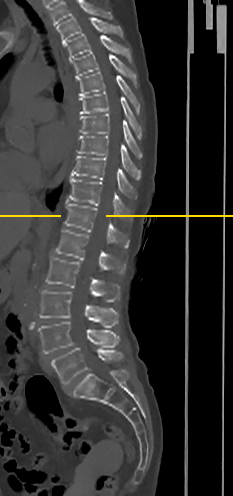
Sagittal CT along the spine; the yellow line, broken over the vertebra, marks the level of the next picture.
The line runs through the body of T12.
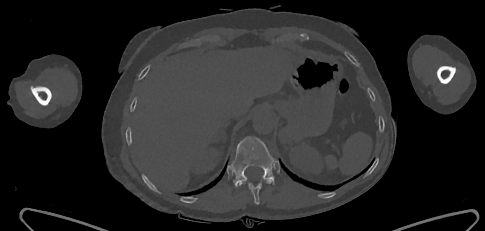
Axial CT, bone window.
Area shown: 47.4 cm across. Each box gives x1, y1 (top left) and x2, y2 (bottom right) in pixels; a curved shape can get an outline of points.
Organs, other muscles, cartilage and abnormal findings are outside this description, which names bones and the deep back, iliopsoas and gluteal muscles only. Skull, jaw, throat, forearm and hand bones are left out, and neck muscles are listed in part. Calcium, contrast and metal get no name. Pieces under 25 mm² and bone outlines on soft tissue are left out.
| Structure | Location |
|---|---|
| part of T11 | x1=253 y1=188 x2=258 y2=203 |
| T12 vertebra | x1=232 y1=136 x2=277 y2=190 |
| left 7th rib | x1=345 y1=51 x2=359 y2=65 |
| left 8th rib | x1=368 y1=88 x2=374 y2=101 |
| left 9th rib | x1=379 y1=116 x2=384 y2=132 |
| left 10th rib | x1=363 y1=157 x2=378 y2=178 |
| left 11th rib | x1=318 y1=193 x2=334 y2=198 |
| left 12th rib | x1=274 y1=163 x2=279 y2=172 |
| right 7th rib | x1=138 y1=65 x2=150 y2=79 |
| right 8th rib | x1=131 y1=97 x2=136 y2=112 |
| right 9th rib | x1=126 y1=126 x2=131 y2=144 |
| right 10th rib | x1=141 y1=174 x2=160 y2=193 |
| right 11th rib | x1=180 y1=197 x2=196 y2=202 |
| right 12th rib | x1=227 y1=166 x2=232 y2=176 |
| left humerus | x1=438 y1=64 x2=457 y2=83 |
| right humerus | x1=29 y1=85 x2=51 y2=104 |
| left deep back muscles | x1=262 y1=185 x2=313 y2=207 |
| right deep back muscles | x1=202 y1=187 x2=251 y2=209 |